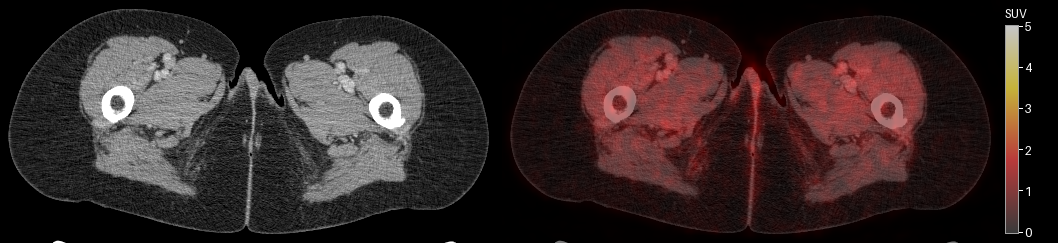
PET/CT with FDG, axial slice; CT on the left, PET fused with CT on the right.
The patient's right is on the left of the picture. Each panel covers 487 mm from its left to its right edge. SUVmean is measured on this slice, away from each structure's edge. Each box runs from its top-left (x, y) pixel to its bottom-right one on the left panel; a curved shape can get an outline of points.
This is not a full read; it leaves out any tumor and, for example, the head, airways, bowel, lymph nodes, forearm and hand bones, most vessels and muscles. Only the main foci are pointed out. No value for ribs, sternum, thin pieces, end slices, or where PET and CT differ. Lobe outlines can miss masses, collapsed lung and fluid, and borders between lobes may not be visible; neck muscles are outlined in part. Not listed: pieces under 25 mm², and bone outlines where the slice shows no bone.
Upper thighs.
The left gluteus maximus is at (331, 140) to (400, 185), SUVmean 0.7. The right gluteus maximus is at (100, 132) to (173, 184), SUVmean 0.7. Left femur (369, 93) to (403, 128): SUVmean 0.9. The right femur is at (101, 86) to (133, 121), SUVmean 1.0.